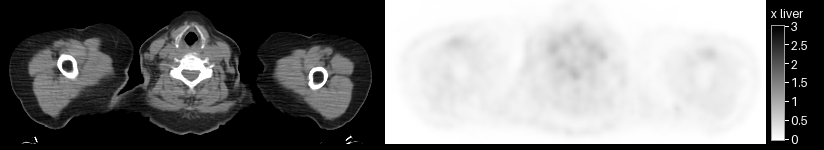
FDG PET/CT, axial slice; left: CT; right: PET, darker meaning more uptake.
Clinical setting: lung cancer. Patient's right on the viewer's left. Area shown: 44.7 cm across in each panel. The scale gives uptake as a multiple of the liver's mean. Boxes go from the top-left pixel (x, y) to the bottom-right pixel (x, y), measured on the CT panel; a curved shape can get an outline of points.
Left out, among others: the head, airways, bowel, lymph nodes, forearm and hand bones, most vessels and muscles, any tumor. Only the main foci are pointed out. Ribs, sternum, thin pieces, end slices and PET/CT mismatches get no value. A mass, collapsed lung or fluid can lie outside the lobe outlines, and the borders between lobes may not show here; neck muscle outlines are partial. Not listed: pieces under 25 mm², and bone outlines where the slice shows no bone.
The slice passes through the middle of the neck.
[{"structure": "left humerus", "location": "(309, 66) to (327, 88)", "uptake": "mean uptake 0.1 times the liver's"}, {"structure": "right humerus", "location": "(58, 54) to (77, 78)", "uptake": "mean uptake 0.2 times the liver's"}, {"structure": "cervical vertebra", "location": "(170, 55) to (213, 88)"}]